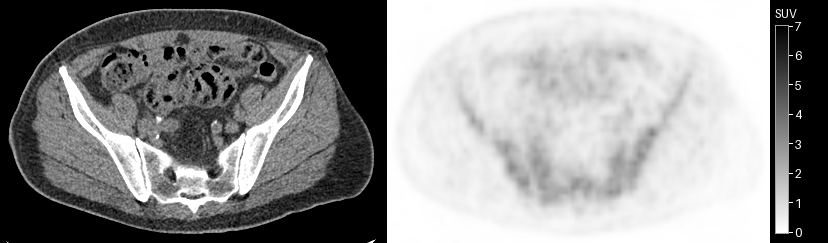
[18F]FDG PET/CT, axial slice; left: CT; right: PET, darker meaning more uptake.
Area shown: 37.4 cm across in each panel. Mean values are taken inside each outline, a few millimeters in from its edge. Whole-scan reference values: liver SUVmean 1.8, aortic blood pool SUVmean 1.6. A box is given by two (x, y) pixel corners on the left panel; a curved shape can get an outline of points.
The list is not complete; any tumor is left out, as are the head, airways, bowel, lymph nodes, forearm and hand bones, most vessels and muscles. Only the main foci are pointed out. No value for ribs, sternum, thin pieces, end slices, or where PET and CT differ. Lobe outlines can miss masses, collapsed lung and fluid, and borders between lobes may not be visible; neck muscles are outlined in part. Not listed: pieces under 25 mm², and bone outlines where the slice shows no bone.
Pelvic level.
Left iliac artery: (234, 109)-(244, 121). Right iliac artery: (154, 117)-(174, 128). Left iliac vein at (225, 120)-(237, 131). The right iliac vein is at (137, 119)-(153, 131). Left deep back muscles at (203, 203)-(222, 213). Right deep back muscles, (162, 203)-(190, 218), SUVmean 0.6. Left gluteus maximus, outline (320, 153) (328, 153) (330, 161) (318, 179) (296, 192) (251, 207) (245, 205) (248, 197) (262, 186) (293, 173), SUVmean 0.5. The right gluteus maximus is at outline (45, 159) (134, 200) (147, 213) (126, 212) (107, 202) (60, 187) (43, 172) (41, 162), SUVmean 0.5. Left gluteus medius, outline (325, 76) (330, 79) (333, 89) (336, 120) (333, 135) (282, 172) (265, 176) (269, 157) (305, 118), SUVmean 0.6. Right gluteus medius, outline (45, 89) (51, 92) (57, 115) (68, 130) (95, 153) (111, 160) (121, 177) (119, 184) (111, 184) (61, 161) (40, 147) (35, 116) (38, 94), SUVmean 0.5. Left gluteus minimus, outline (312, 68) (321, 72) (313, 101) (301, 121) (287, 133) (280, 133) (299, 107) (306, 74), SUVmean 0.7. Right gluteus minimus, outline (57, 80) (64, 86) (73, 115) (102, 148) (80, 138) (61, 118) (55, 105), SUVmean 0.6. Left iliopsoas (240, 60)-(302, 124): SUVmean 0.8. Right iliopsoas (80, 86)-(136, 133): SUVmean 0.8. Left ilium outline (309, 56) (311, 61) (298, 107) (271, 139) (253, 184) (247, 192) (240, 193) (238, 171) (245, 147) (243, 137) (249, 129) (271, 118): SUVmean 2.1. The right ilium is at outline (61, 66) (91, 113) (115, 134) (133, 140) (148, 194) (145, 201) (131, 192) (103, 142) (78, 121) (60, 73), SUVmean 2.0. Sacrum (137, 139)-(242, 212): SUVmean 2.4.